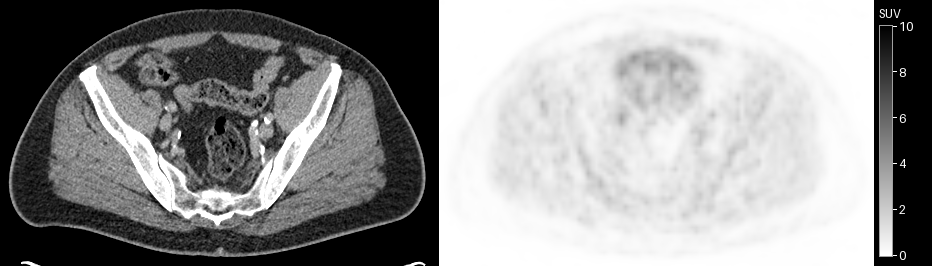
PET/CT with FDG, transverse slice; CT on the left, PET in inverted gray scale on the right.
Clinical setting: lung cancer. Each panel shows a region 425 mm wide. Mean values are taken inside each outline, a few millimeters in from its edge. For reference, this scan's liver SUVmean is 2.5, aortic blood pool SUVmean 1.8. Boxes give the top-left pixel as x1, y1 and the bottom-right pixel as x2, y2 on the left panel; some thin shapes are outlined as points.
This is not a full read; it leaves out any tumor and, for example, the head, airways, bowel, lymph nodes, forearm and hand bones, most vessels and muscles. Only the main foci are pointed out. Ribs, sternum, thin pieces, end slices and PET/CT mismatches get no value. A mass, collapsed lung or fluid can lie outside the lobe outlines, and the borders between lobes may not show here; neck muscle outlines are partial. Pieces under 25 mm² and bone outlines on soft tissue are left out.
Pelvic level.
Left external iliac artery at x1=265 y1=113 x2=273 y2=122. Right external iliac artery: x1=165 y1=101 x2=176 y2=111. Left external iliac vein at x1=259 y1=123 x2=273 y2=137. Right iliac vein at x1=160 y1=113 x2=171 y2=129. Left deep back muscles at x1=234 y1=218 x2=241 y2=223. The right deep back muscles are at x1=192 y1=217 x2=207 y2=223. The left gluteus maximus is at outline 368,161 375,161 381,175 381,183 370,196 279,229 268,231 260,226 272,210 299,193 352,172, SUVmean 1.0. Right gluteus maximus, outline 55,161 158,204 176,221 175,228 152,225 65,196 52,182 51,169, SUVmean 1.0. Left gluteus medius, x1=303 y1=86 x2=375 y2=179, SUVmean 1.0. Right gluteus medius, x1=52 y1=100 x2=139 y2=185, SUVmean 1.1. The left gluteus minimus is at outline 342,80 352,81 355,91 338,128 321,146 313,148 314,140 333,111, SUVmean 1.0. The right gluteus minimus is at outline 75,87 84,90 91,108 118,141 121,151 103,142 92,131 75,105, SUVmean 1.0. Left iliopsoas x1=272 y1=63 x2=330 y2=128: SUVmean 1.1. Right iliopsoas, x1=102 y1=75 x2=161 y2=131, SUVmean 1.0. Left ilium, outline 332,63 337,63 342,70 325,125 306,149 282,193 267,208 264,194 275,158 290,132 312,110 332,71, SUVmean 1.5. Right ilium, outline 89,66 96,68 96,79 120,118 140,132 153,148 157,167 169,186 169,202 165,207 144,184 126,148 98,118 91,95 80,79 81,72, SUVmean 1.4. Sacrum, outline 160,157 183,175 183,185 192,194 225,192 232,197 248,194 271,162 263,188 265,207 252,214 235,211 219,223 200,213 184,217 172,208 172,189 161,170, SUVmean 1.3.